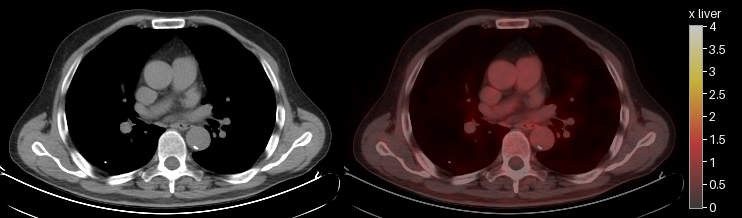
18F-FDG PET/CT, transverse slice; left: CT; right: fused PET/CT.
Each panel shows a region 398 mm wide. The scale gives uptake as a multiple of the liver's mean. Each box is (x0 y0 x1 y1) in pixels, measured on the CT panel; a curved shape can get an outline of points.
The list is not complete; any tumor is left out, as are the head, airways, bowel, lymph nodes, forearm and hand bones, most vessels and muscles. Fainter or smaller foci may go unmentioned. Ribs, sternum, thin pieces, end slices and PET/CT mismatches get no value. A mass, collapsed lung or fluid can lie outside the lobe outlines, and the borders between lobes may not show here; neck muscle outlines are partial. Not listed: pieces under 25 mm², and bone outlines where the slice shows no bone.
Chest.
[{"structure": "left lower lobe", "location": "(193 107 275 174)", "uptake": "mean uptake 0.3 times the liver's"}, {"structure": "right lower lobe", "location": "(66 111 164 174)", "uptake": "mean uptake 0.2 times the liver's"}, {"structure": "right middle lobe", "location": "(66 50 137 121)", "uptake": "mean uptake 0.2 times the liver's"}, {"structure": "left upper lobe", "location": "(176 26 274 117)", "uptake": "mean uptake 0.2 times the liver's"}, {"structure": "right upper lobe", "location": "(96 26 174 79)", "uptake": "mean uptake 0.1 times the liver's"}, {"structure": "aorta", "location": "(143 61 170 89) and (185 126 210 149)", "uptake": "mean uptake 0.8 times the liver's"}, {"structure": "pulmonary artery", "location": "(172 58 195 89) and (146 105 163 117)", "uptake": "mean uptake 0.8 times the liver's"}, {"structure": "left deep back muscles", "location": "(177 177 205 193)", "uptake": "mean uptake 0.4 times the liver's"}, {"structure": "right deep back muscles", "location": "(140 177 167 192)", "uptake": "mean uptake 0.3 times the liver's"}, {"structure": "left scapula", "location": "outline 306,132 310,134 310,139 307,143 295,146 276,165 260,170 264,166 278,161 293,143"}, {"structure": "right scapula", "location": "outline 36,142 40,143 65,169 72,172 80,170 86,176 78,176 65,171 52,157 46,154 37,154 32,147"}, {"structure": "sternum", "location": "(152 19 184 28)"}, {"structure": "vertebrae (parts of two levels)", "location": "(142 131 202 181) and (169 178 174 191)", "uptake": "mean uptake 0.7 times the liver's"}, {"structure": "right ribs", "location": "(62 62 78 91) and (58 113 67 141) and (73 154 90 173) and (111 171 136 183)"}, {"structure": "left ribs", "location": "(263 63 277 89) and (276 108 283 127) and (266 137 277 157) and (226 170 254 182)"}]